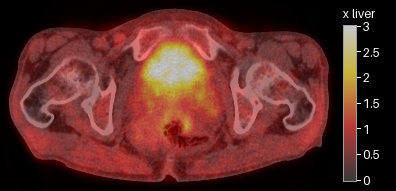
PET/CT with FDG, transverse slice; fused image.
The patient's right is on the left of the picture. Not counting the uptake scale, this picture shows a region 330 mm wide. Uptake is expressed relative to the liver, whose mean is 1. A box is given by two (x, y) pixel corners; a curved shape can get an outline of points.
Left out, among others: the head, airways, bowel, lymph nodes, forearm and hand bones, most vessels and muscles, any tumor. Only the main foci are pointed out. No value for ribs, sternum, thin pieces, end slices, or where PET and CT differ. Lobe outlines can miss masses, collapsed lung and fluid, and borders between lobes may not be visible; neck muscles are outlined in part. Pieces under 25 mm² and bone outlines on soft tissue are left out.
The slice passes through the pelvis.
| Structure | Location | Uptake |
|---|---|---|
| urinary bladder | (128, 42)-(223, 118) | peak above 3 times the liver's mean, the top of the scale |
| left femoral artery | (246, 39)-(254, 48) | - |
| right femoral artery | (93, 38)-(101, 47) | - |
| left femoral vein | (239, 40)-(246, 47) | - |
| left gluteus maximus | (193, 132)-(314, 172) | mean uptake 0.7 times the liver's |
| right gluteus maximus | (27, 129)-(146, 172) | mean uptake 0.9 times the liver's |
| left iliopsoas | (259, 41)-(292, 71) | mean uptake 0.5 times the liver's |
| right iliopsoas | (64, 41)-(90, 54) | - |
| left acetabulum and ischium | (230, 67)-(261, 134) | mean uptake 0.7 times the liver's |
| left pubic bone | (178, 26)-(220, 58) | mean uptake 0.9 times the liver's |
| right acetabulum and ischium | (82, 78)-(115, 134) | mean uptake 0.8 times the liver's |
| right pubic bone | (130, 27)-(169, 60) | mean uptake 0.9 times the liver's |
| left femur | (245, 61)-(315, 129) | mean uptake 0.5 times the liver's |
| right femur | (20, 55)-(99, 127) | mean uptake 0.5 times the liver's |
On PET there is increased uptake at (144, 45)-(202, 92), in or next to the urinary bladder (peak above 3 times the liver's mean, the top of the scale).